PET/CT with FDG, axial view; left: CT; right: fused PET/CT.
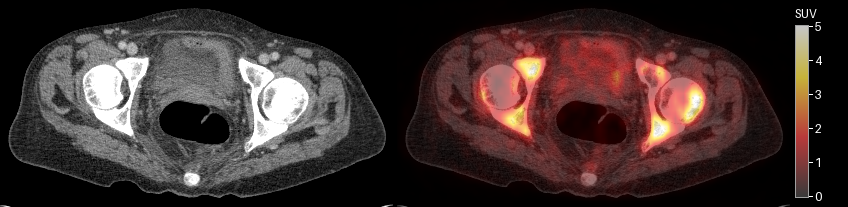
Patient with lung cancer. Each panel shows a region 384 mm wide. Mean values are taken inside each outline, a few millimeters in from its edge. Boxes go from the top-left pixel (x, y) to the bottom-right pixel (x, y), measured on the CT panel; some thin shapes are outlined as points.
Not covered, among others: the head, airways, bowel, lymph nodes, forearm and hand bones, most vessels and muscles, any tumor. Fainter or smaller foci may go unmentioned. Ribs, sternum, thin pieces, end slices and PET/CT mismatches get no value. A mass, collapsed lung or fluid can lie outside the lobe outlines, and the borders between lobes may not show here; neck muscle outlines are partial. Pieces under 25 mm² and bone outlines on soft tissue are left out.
Pelvic level.
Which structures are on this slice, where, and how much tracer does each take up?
| Structure | Location | Uptake |
|---|---|---|
| urinary bladder | (153, 39) to (234, 93) | peak SUV 2.6 in this picture |
| left femoral artery | (271, 52) to (278, 59) | - |
| right external iliac or femoral artery | (119, 41) to (126, 48) | - |
| left femoral vein | (259, 53) to (269, 63) | - |
| right external iliac or femoral vein | (127, 43) to (138, 54) | - |
| left gluteus maximus | outline (339, 127) (344, 129) (343, 136) (316, 156) (241, 179) (222, 180) (219, 177) (220, 170) (228, 164) (301, 143) | SUVmean 0.6 |
| right gluteus maximus | outline (54, 115) (77, 126) (92, 127) (155, 158) (166, 170) (166, 179) (151, 179) (124, 163) (82, 148) (54, 128) (50, 120) | SUVmean 0.6 |
| left gluteus medius | (333, 97) to (339, 112) and (327, 117) to (335, 128) | - |
| right gluteus medius | (37, 64) to (64, 112) | SUVmean 0.6 |
| left gluteus minimus | (316, 89) to (326, 112) | - |
| right gluteus minimus | (60, 80) to (82, 109) | - |
| left iliopsoas | (279, 57) to (304, 74) | SUVmean 0.7 |
| right iliopsoas | (86, 38) to (119, 59) | SUVmean 0.7 |
| left hip bone around the acetabulum | outline (241, 60) (263, 66) (273, 74) (273, 79) (259, 92) (257, 102) (269, 117) (286, 125) (285, 131) (250, 151) (246, 150) (246, 145) (254, 134) (255, 118) (251, 86) (241, 74) | SUVmean 2.8 |
| right hip bone around the acetabulum | (92, 59) to (147, 134) | SUVmean 3.0 |
| coccyx or lowest sacrum | (183, 174) to (199, 185) | - |
| left femur | (262, 77) to (308, 123) | SUVmean 2.4 |
| right femur | (83, 64) to (122, 108) | SUVmean 1.1 |